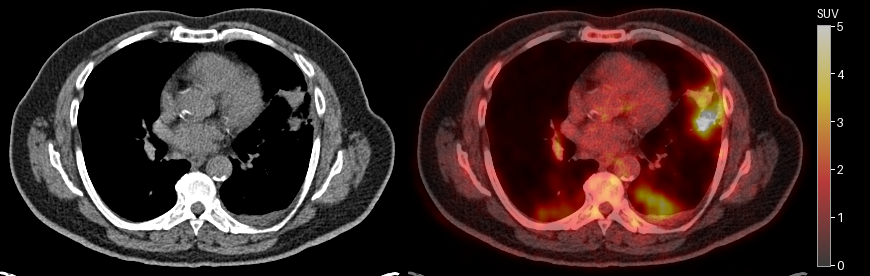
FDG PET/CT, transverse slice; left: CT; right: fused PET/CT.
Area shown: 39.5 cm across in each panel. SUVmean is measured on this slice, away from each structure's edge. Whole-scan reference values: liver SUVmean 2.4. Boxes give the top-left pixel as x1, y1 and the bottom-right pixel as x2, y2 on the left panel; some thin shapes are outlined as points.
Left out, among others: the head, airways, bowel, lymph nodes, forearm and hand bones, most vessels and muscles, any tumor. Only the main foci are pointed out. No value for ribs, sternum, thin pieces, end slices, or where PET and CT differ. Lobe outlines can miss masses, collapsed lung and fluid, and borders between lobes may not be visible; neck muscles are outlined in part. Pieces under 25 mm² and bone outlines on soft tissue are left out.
Thoracic level.
Left lower lobe x1=221 y1=152 x2=308 y2=222 and x1=233 y1=146 x2=247 y2=157: SUVmean about 0.8 away from the focus, well below the liver. Right lower lobe, x1=91 y1=152 x2=189 y2=220, SUVmean about 0.9, well below the liver. The right middle lobe is at x1=95 y1=86 x2=160 y2=158 and x1=184 y1=44 x2=192 y2=58, SUVmean about 0.4, well below the liver. The left upper lobe is at x1=227 y1=41 x2=312 y2=160, SUVmean about 0.7, well below the liver. Right upper lobe, outline 144,41 187,44 187,51 161,86 127,89 97,110 95,129 109,142 120,160 97,177 90,178 78,125 85,82 105,59 130,44, SUVmean about 0.3, well below the liver. Myocardium x1=218 y1=73 x2=263 y2=123: SUVmean about 1.3, below the liver. Left atrium x1=172 y1=119 x2=220 y2=151: SUVmean about 1.6, below the liver. Right atrium, x1=159 y1=79 x2=174 y2=109, SUVmean about 1.1, below the liver. Right ventricle, x1=190 y1=53 x2=240 y2=92, SUVmean about 1.3, below the liver. Aorta, x1=178 y1=87 x2=212 y2=117 and x1=205 y1=155 x2=232 y2=180, SUVmean about 1.8, below the liver. Left deep back muscles, x1=201 y1=224 x2=238 y2=248, SUVmean about 1.0. The right deep back muscles are at x1=155 y1=224 x2=191 y2=245, SUVmean about 0.9. Left scapula at x1=313 y1=152 x2=342 y2=198. Right scapula at outline 50,145 58,153 63,171 80,194 69,188 60,172 51,163. Sternum at x1=176 y1=27 x2=217 y2=42. Vertebrae (parts of two levels) at outline 198,172 212,181 215,192 211,211 226,224 227,231 201,217 207,207 200,200 189,206 194,217 164,228 168,219 185,208 184,192 176,189 179,179 and x1=190 y1=221 x2=203 y2=232. Right ribs: x1=118 y1=39 x2=126 y2=48 and x1=76 y1=64 x2=92 y2=89 and x1=70 y1=101 x2=78 y2=126 and outline 78,152 83,156 84,168 95,194 121,221 130,224 152,221 171,210 179,196 183,200 182,208 158,229 130,229 115,225 88,194 79,172. The left ribs are at x1=261 y1=36 x2=274 y2=45 and x1=295 y1=55 x2=314 y2=75 and x1=315 y1=89 x2=324 y2=115 and outline 316,139 318,139 318,155 317,156 317,163 315,164 314,174 312,175 311,181 309,182 308,189 304,193 303,198 301,199 301,202 298,204 297,208 292,213 291,217 280,228 272,229 271,231 262,231 261,232 233,232 231,231 227,221 214,211 213,209 214,202 217,200 219,202 220,207 225,213 238,223 243,224 244,226 247,226 250,229 264,230 265,229 271,229 272,227 277,226 298,205 299,198 301,197 302,190 304,189 305,176 307,175 307,172 309,171 310,158 312,157 312,150 313,146 315,145.
Focal uptake in the chest, left of the midline, next to the left upper lobe and a left rib, at x1=285 y1=97 x2=315 y2=135: peak over SUV 5, where the scale ends. There is a focus of increased uptake in the left lower lobe (peak SUV 4.3 in this picture), at x1=231 y1=191 x2=263 y2=216.